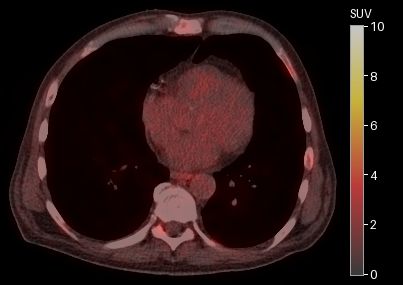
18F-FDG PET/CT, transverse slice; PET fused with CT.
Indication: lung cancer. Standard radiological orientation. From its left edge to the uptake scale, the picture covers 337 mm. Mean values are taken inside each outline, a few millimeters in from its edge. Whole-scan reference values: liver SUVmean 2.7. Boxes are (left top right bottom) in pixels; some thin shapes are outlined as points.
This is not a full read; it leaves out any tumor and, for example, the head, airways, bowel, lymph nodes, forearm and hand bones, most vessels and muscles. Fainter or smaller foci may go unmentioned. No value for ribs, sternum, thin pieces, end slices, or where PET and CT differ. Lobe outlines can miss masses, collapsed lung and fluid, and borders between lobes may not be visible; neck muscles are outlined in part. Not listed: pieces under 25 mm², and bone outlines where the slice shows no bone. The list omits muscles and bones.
The slice passes through the chest.
[{"structure": "lower lobe of the left lung", "location": "(202 142 304 246)", "uptake": "mean SUV 0.4, well below the liver"}, {"structure": "lower lobe of the right lung", "location": "(45 108 168 239)", "uptake": "mean SUV 0.4, well below the liver"}, {"structure": "middle lobe of the right lung", "location": "(49 36 196 118)", "uptake": "mean SUV 0.3, well below the liver"}, {"structure": "upper lobe of the left lung", "location": "(194 34 304 155)", "uptake": "mean SUV 0.3, well below the liver"}, {"structure": "upper lobe of the right lung", "location": "(196 37 201 45)"}, {"structure": "heart muscle", "location": "outline 234,82 244,83 255,91 258,121 255,133 244,149 226,152 223,145 233,139 245,124 245,100 242,96 233,96 218,110 206,109 199,103", "uptake": "mean SUV 1.2, below the liver"}, {"structure": "left atrium", "location": "(165 130 221 169)", "uptake": "mean SUV 1.7, below the liver"}, {"structure": "right atrium", "location": "(139 86 176 145)", "uptake": "mean SUV 1.6, below the liver"}, {"structure": "left ventricle", "location": "(191 96 245 144)", "uptake": "mean SUV 1.8, below the liver"}, {"structure": "right ventricle", "location": "(174 63 235 105)", "uptake": "mean SUV 1.5, below the liver"}, {"structure": "aorta", "location": "(189 173 215 199)", "uptake": "mean SUV 1.7, below the liver"}]